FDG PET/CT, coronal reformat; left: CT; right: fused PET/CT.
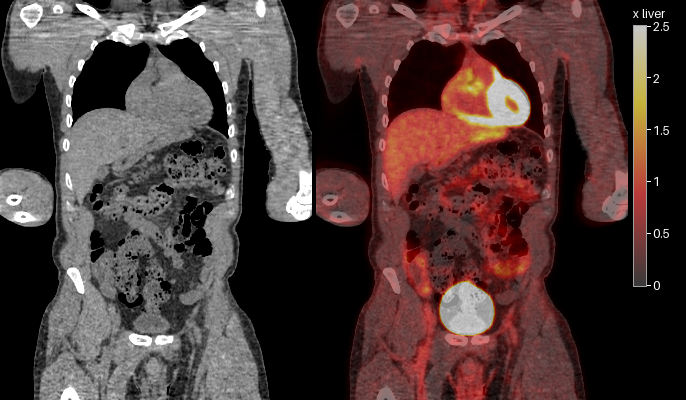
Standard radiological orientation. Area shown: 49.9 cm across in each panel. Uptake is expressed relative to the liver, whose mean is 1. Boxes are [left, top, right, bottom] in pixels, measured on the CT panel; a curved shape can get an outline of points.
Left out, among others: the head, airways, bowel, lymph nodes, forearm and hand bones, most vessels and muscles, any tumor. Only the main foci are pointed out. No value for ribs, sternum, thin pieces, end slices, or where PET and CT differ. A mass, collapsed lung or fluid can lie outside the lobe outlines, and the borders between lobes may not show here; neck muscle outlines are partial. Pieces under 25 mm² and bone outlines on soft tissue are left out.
The plane lies in the front part of the trunk.
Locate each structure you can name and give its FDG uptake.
| Structure | Location | Uptake |
|---|---|---|
| urinary bladder | [133, 315, 168, 333] | peak above 2.5 times the liver's mean, the top of the scale |
| gallbladder | [94, 166, 107, 181] | mean uptake 0.4 times the liver's |
| liver | [69, 108, 171, 203] | mean uptake on this slice 1.0 times the whole liver's mean |
| right middle lobe | [71, 76, 132, 121] | mean uptake 0.2 times the liver's |
| left upper lobe | outline 180,41 189,41 191,44 196,45 205,61 211,64 216,80 221,85 225,108 225,124 228,129 226,130 226,135 210,126 215,116 210,95 195,81 186,77 180,67 166,58 159,50 161,47 168,48 175,42 | mean uptake 0.2 times the liver's |
| right upper lobe | [79, 42, 146, 80] | mean uptake 0.1 times the liver's |
| pancreas | [147, 155, 153, 160] | - |
| stomach | outline 180,127 192,130 192,137 177,141 160,150 149,151 126,169 117,167 116,163 121,158 140,151 160,135 | mean uptake 1.2 times the liver's |
| left thyroid lobe | [151, 0, 156, 2] | - |
| right thyroid lobe | [135, 0, 140, 2] | - |
| myocardium | outline 185,82 201,86 208,95 212,110 205,122 192,122 189,119 185,119 172,106 171,100 174,89 | above 2.5 times the liver's mean, the top of the scale |
| right atrium | [124, 73, 149, 110] | mean uptake 1.1 times the liver's |
| left ventricle | [182, 89, 207, 119] | above 2.5 times the liver's mean, the top of the scale |
| right ventricle | [139, 69, 187, 122] | mean uptake 1.4 times the liver's |
| left femoral artery | [193, 324, 201, 343] | - |
| right external iliac or femoral artery | [108, 302, 114, 315] | - |
| left femoral vein | [188, 333, 193, 343] | - |
| right external iliac or femoral vein | [112, 312, 120, 333] | mean uptake 0.8 times the liver's |
| pulmonary artery | [157, 59, 178, 69] | mean uptake 0.9 times the liver's |
| right gluteus medius | [49, 297, 64, 329] | mean uptake 0.3 times the liver's |
| right gluteus minimus | [68, 283, 76, 311] | - |
| left iliopsoas | [206, 297, 215, 327] | - |
| right iliopsoas | [77, 284, 109, 361] | mean uptake 0.4 times the liver's |
| left pubic bone near the pubic tubercle | [155, 336, 171, 345] | - |
| right ilium | [68, 267, 83, 294] | mean uptake 0.4 times the liver's |
| right pubic bone | [129, 334, 150, 345] | mean uptake 0.6 times the liver's |
| left clavicle | outline 197,6 204,7 202,14 192,20 183,22 166,36 160,36 158,26 161,23 176,21 | mean uptake 0.5 times the liver's |
| right clavicle | [117, 23, 134, 37] and [77, 4, 97, 18] | mean uptake 0.5 times the liver's |
| right femur | [60, 387, 78, 399] | mean uptake 0.2 times the liver's |
| left humerus | [296, 170, 311, 204] and [255, 0, 265, 17] | mean uptake 0.2 times the liver's |
| right humerus | [20, 3, 41, 27] | mean uptake 0.2 times the liver's |
| right scapula | [54, 4, 61, 12] | - |
| sternum | [139, 34, 142, 37] | - |
| right ribs | [107, 32, 117, 40] and [91, 41, 96, 49] and [77, 60, 83, 69] and [69, 76, 74, 85] and [66, 95, 70, 106] and [66, 114, 71, 126] and [63, 139, 67, 150] and [65, 173, 70, 188] | - |
| left ribs | [178, 31, 187, 39] and [200, 42, 204, 50] and [214, 62, 217, 71] and [222, 81, 227, 93] and [227, 103, 229, 115] and [228, 126, 232, 135] and [232, 149, 235, 160] and [228, 186, 234, 195] | - |
On PET there is increased uptake at [124, 281, 176, 335], in or next to the urinary bladder (peak above 2.5 times the liver's mean, the top of the scale). The bladder's area of uptake on PET is larger than its outline on the CT.